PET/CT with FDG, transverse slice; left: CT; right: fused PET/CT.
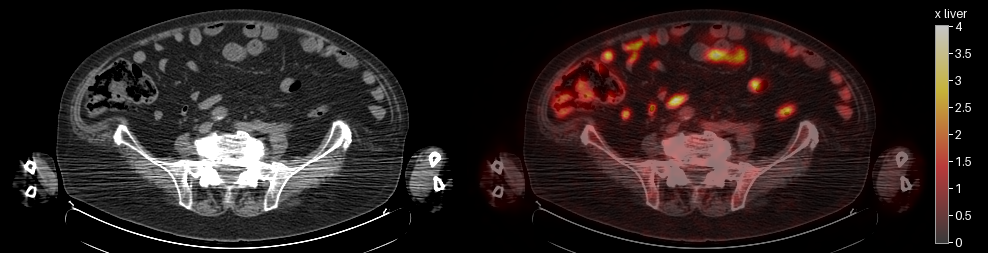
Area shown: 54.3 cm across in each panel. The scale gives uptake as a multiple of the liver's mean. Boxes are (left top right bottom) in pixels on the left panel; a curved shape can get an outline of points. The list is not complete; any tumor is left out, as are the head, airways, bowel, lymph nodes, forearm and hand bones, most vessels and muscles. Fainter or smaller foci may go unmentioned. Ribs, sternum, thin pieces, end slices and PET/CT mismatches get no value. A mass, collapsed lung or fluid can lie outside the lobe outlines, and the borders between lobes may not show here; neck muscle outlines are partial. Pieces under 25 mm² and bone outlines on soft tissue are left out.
Pelvis.
Left iliac artery at (254 120 287 132). Right iliac artery: (212 107 227 120). Left iliac vein at (235 122 254 132). Right iliac vein: (199 122 211 133). Left deep back muscles (235 191 260 215): mean uptake 0.3 times the liver's. The right deep back muscles are at (194 189 223 215), mean uptake 0.3 times the liver's. Left gluteus medius, (283 148 342 198), mean uptake 0.3 times the liver's. The right gluteus medius is at outline 123,148 164,172 174,187 174,193 168,193 133,169 120,153, mean uptake 0.3 times the liver's. The left psoas is at (268 132 286 157), mean uptake 0.3 times the liver's. The left iliacus is at outline 326,134 326,140 317,152 298,163 287,163 287,161 291,159 307,156 318,146. Right psoas, (175 135 192 155), mean uptake 0.4 times the liver's. Left ilium outline 337,121 349,129 348,146 335,148 325,157 290,176 280,191 276,207 265,210 264,199 271,179 281,165 297,167 317,155 326,144: mean uptake 0.6 times the liver's. Right ilium outline 120,125 126,127 140,148 152,158 165,163 181,162 190,190 190,208 180,204 176,186 164,169 127,145 117,144 114,134: mean uptake 0.7 times the liver's. Sacrum, (234 154 280 180) and (181 161 216 179), mean uptake 0.6 times the liver's. Vertebra, (204 131 262 157) and (225 158 236 163) and (204 177 219 185) and (238 178 251 187), mean uptake 0.7 times the liver's.
There is increased uptake outside the named organs at (241 50 277 61), (201 95 216 105), (160 41 175 49), (314 107 324 114), (284 81 292 89) and (138 52 144 58) (highest among them: peak uptake 3.8 times the liver's mean).